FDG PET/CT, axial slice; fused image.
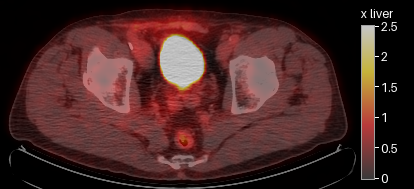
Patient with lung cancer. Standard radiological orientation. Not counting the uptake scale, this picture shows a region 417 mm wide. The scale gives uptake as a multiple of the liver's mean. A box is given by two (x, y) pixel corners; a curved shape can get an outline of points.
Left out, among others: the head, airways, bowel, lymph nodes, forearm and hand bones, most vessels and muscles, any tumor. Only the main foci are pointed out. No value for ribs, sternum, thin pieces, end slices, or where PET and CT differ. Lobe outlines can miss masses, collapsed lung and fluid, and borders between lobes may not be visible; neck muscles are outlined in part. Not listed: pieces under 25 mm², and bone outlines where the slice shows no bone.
Pelvic level.
Urinary bladder (159, 36)-(201, 85): peak above 2.5 times the liver's mean, the top of the scale. Left external iliac or femoral artery at (229, 35)-(239, 44). Right external iliac or femoral artery at (128, 37)-(136, 52). Left external iliac or femoral vein at (216, 41)-(231, 59). Right iliac vein, (135, 43)-(151, 68), mean uptake 0.6 times the liver's. Left gluteus maximus, (210, 112)-(324, 167), mean uptake 0.3 times the liver's. Right gluteus maximus (32, 110)-(157, 169): mean uptake 0.3 times the liver's. Left gluteus medius, (282, 59)-(327, 115), mean uptake 0.3 times the liver's. The right gluteus medius is at (28, 63)-(71, 117), mean uptake 0.4 times the liver's. Left gluteus minimus (266, 54)-(299, 108): mean uptake 0.3 times the liver's. The right gluteus minimus is at (62, 57)-(100, 106), mean uptake 0.4 times the liver's. The left iliopsoas is at (236, 30)-(287, 55), mean uptake 0.3 times the liver's. Right iliopsoas (74, 28)-(126, 57): mean uptake 0.4 times the liver's. The left ilium and acetabulum are at (230, 55)-(278, 113), mean uptake 0.3 times the liver's. The right ilium and acetabulum are at (83, 48)-(132, 112), mean uptake 0.4 times the liver's. The coccyx or lowest sacrum is at (158, 155)-(206, 168).